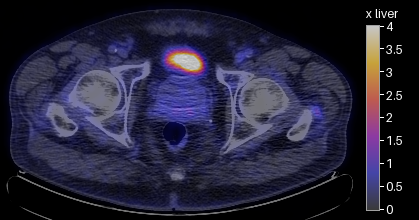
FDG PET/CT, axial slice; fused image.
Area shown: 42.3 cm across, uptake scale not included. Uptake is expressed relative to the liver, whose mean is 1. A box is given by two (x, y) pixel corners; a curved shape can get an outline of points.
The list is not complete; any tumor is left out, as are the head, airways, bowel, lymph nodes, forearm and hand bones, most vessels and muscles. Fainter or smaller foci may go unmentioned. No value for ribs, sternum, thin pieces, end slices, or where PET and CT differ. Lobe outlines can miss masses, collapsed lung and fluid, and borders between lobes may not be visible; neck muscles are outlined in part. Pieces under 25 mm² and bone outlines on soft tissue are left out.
The slice passes through the pelvis.
Structures:
Bladder: (161, 44)-(203, 100); peak above the display maximum of 4 x liver
Left femoral artery: (244, 49)-(252, 57)
Right femoral artery: (108, 46)-(116, 52)
Left femoral vein: (234, 52)-(244, 63)
Right femoral vein: (117, 48)-(127, 57)
Left gluteus maximus: (200, 141)-(323, 186); about 0.2 x liver
Right gluteus maximus: (31, 136)-(152, 183); about 0.2 x liver
Right gluteus medius: (26, 98)-(49, 129); about 0.4 x liver
Left iliopsoas muscle: (253, 50)-(289, 73); about 0.2 x liver
Right iliopsoas muscle: (71, 44)-(104, 63); about 0.3 x liver
Left pelvic bone around the acetabulum: outline (218, 69) (253, 74) (251, 82) (238, 90) (236, 100) (247, 114) (271, 125) (261, 134) (225, 153) (223, 147) (231, 132) (232, 109) (229, 91) (218, 79); about 0.3 x liver
Right pelvic bone around the acetabulum: outline (144, 63) (148, 65) (148, 73) (134, 83) (127, 108) (125, 126) (130, 140) (127, 147) (95, 126) (88, 118) (105, 113) (118, 100) (122, 86) (114, 81) (110, 68); about 0.3 x liver
Coccyx or lowest sacrum: (171, 172)-(182, 179)
Left femur: (239, 78)-(289, 123) and (288, 109)-(311, 139); about 0.1 x liver
Right femur: (68, 70)-(121, 115) and (47, 103)-(77, 136); about 0.2 x liver
On PET there is increased uptake at (167, 51)-(203, 72), in or next to the bladder (peak above the display maximum of 4 x liver).